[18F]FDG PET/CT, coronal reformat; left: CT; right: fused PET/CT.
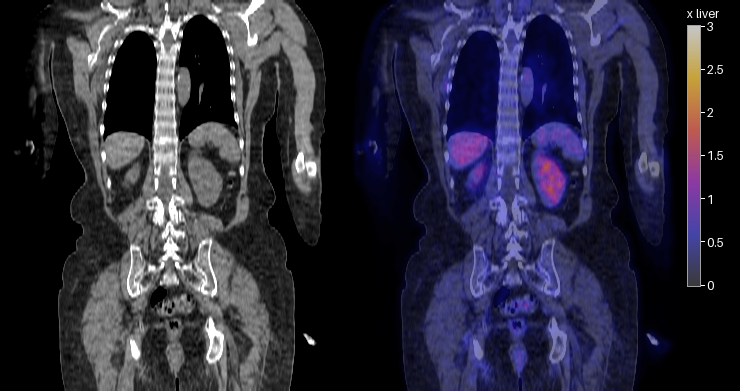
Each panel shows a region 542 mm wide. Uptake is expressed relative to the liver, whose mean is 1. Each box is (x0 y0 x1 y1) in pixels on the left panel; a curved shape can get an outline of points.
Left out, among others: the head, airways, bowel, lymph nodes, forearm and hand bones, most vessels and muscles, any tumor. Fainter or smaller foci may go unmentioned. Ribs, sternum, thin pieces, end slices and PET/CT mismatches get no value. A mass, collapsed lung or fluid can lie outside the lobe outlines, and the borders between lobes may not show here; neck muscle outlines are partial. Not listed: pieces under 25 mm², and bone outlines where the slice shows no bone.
The plane lies in the back part of the trunk.
| Structure | Location | Uptake |
|---|---|---|
| left kidney | (187 153 221 205) | mean uptake 1.2 times the liver's |
| right kidney | (124 166 140 187) | - |
| liver | (105 131 144 168) | mean uptake on this slice 1.0 times the whole liver's mean |
| left lower lobe | (180 28 235 140) | mean uptake 0.3 times the liver's |
| right lower lobe | (104 38 156 140) | mean uptake 0.3 times the liver's |
| left upper lobe | (187 16 226 55) | mean uptake 0.3 times the liver's |
| right upper lobe | (130 31 146 37) | - |
| spleen | (188 122 240 162) | mean uptake 0.7 times the liver's |
| aorta | (176 66 190 105) | mean uptake 0.6 times the liver's |
| left deep back muscles | (183 222 204 246) and (170 0 186 21) | mean uptake 0.6 times the liver's |
| right deep back muscles | (131 219 159 259) and (146 3 163 27) | mean uptake 0.4 times the liver's |
| left gluteus maximus | (235 269 268 390) | mean uptake 0.3 times the liver's |
| right gluteus maximus | (83 263 121 390) | mean uptake 0.3 times the liver's |
| left gluteus medius | (212 244 234 302) | mean uptake 0.2 times the liver's |
| right gluteus medius | (119 250 129 281) | - |
| left psoas | (179 172 191 202) | - |
| right psoas | (143 169 151 199) | - |
| left ilium | (197 238 216 296) | mean uptake 0.5 times the liver's |
| left hip bone | (206 319 223 362) | mean uptake 0.3 times the liver's |
| right ilium | (127 244 143 296) | mean uptake 0.4 times the liver's |
| right ischium | (130 341 140 359) | - |
| sacrum | (176 263 201 290) and outline 159,260 163,263 162,268 159,268 152,275 148,287 146,290 142,290 141,293 139,278 144,272 148,271 149,266 154,266 155,269 158,269 161,265 and (160 275 178 284) | mean uptake 0.4 times the liver's |
| left humerus | (296 153 304 171) | - |
| left scapula | outline 253,0 263,0 263,2 257,6 255,12 248,16 249,37 252,38 253,34 256,34 255,46 248,46 247,25 243,19 239,18 238,15 216,12 216,9 222,9 223,6 235,6 236,13 244,13 | - |
| right scapula | outline 102,3 109,3 110,6 126,6 126,8 121,8 120,12 127,13 127,15 126,18 119,18 115,27 108,27 104,31 99,41 99,52 95,62 93,65 89,65 89,56 93,56 97,52 100,34 104,30 103,25 110,25 116,18 109,8 103,8 | - |
| vertebrae (parts of 18 levels) | (165 3 167 12) and (165 16 169 21) and (160 16 184 30) and (152 28 163 37) and (172 28 177 37) and (159 44 175 58) and (157 56 174 71) and (156 72 173 83) and (156 84 173 96) and (155 97 174 112) and (154 113 175 124) and (154 125 177 140) and (153 144 176 159) and (154 160 176 174) and (154 178 157 187) and (172 178 175 187) and (168 194 182 221) and (146 197 163 224) and (179 210 184 221) and (153 213 157 224) and (162 222 183 237) and (163 238 176 249) and (162 250 178 259) | mean uptake 0.5 times the liver's |
| right ribs | (126 25 151 33) and (114 41 121 46) and (154 41 158 46) and (108 53 113 65) and (105 66 110 77) and (104 81 107 93) and (103 100 105 112) and (100 125 103 134) and (102 150 104 162) and (108 178 109 187) | - |
| left ribs | (185 13 194 21) and (207 13 216 21) and (222 28 228 40) and (179 31 182 37) and (177 41 179 49) and (226 44 232 55) and (230 59 234 68) and (230 75 234 83) and (231 91 234 102) and (234 113 238 124) and (239 138 243 149) and (240 166 244 174) | - |